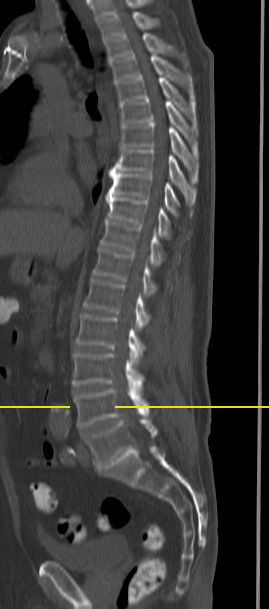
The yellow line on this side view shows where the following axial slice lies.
The slice is at L4.
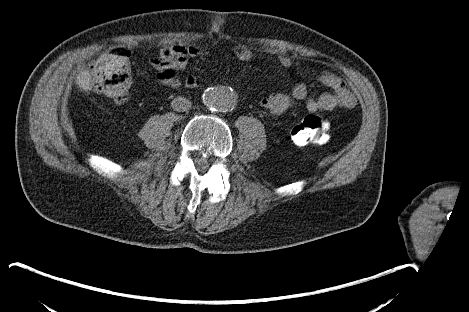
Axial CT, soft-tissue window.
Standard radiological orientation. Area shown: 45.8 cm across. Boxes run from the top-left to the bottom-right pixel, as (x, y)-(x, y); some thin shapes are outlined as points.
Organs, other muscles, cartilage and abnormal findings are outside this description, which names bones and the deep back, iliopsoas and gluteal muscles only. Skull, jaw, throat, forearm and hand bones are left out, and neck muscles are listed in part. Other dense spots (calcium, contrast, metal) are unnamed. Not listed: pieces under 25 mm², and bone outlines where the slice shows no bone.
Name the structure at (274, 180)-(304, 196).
Left ilium.
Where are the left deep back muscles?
At (197, 183)-(261, 231).
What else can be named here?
Right ilium: (88, 155)-(125, 177)
Right psoas: (142, 114)-(175, 148)
Part of L5: (222, 169)-(229, 194) and (170, 163)-(179, 182)
L4 vertebra: (179, 115)-(232, 211)
Right deep back muscles: (131, 166)-(186, 225)
Left psoas: (237, 117)-(264, 162)